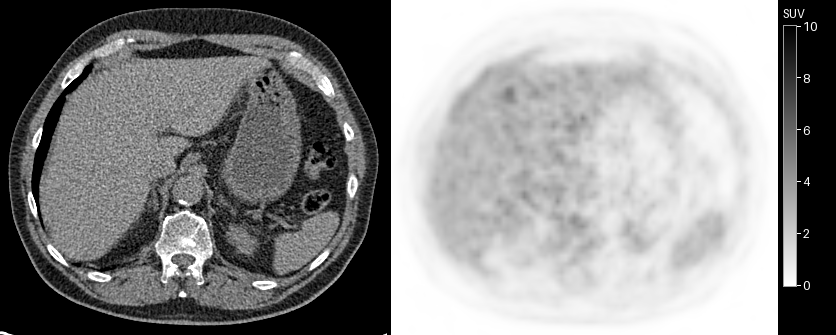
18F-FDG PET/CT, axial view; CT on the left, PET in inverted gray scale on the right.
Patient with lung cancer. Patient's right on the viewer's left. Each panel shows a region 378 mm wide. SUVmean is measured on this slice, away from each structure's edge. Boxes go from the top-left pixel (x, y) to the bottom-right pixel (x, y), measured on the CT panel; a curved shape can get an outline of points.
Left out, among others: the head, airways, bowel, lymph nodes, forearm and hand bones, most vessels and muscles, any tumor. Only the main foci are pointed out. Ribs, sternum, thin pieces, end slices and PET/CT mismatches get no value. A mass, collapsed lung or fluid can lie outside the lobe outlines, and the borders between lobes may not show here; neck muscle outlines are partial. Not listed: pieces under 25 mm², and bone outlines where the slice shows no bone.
Level of the lung bases and upper abdomen.
Structures:
Left adrenal gland: (218, 194) to (231, 206)
Right adrenal gland: (147, 183) to (157, 206)
Left kidney: (228, 224) to (258, 254); SUVmean 2.7, similar to the liver
Liver: (39, 57) to (267, 259); SUVmean 2.7
Right lower lobe: outline (59, 97) (63, 100) (41, 161) (36, 199) (31, 185) (36, 150) (51, 107) and (67, 77) to (83, 89)
Right middle lobe: (81, 67) to (87, 76)
Spleen: (273, 210) to (338, 274); SUVmean 2.4, similar to the liver
Stomach: (222, 64) to (300, 202); SUVmean 1.3, below the liver
Aorta: (172, 175) to (203, 203); SUVmean 2.5, similar to the liver
Inferior vena cava: (147, 155) to (175, 180); SUVmean 2.6, similar to the liver
Portal and splenic vein: (268, 214) to (291, 228)
Left deep back muscles: (192, 274) to (257, 306); SUVmean 0.8
Right deep back muscles: (102, 269) to (175, 302); SUVmean 0.8
Vertebra: (156, 210) to (212, 283); SUVmean 2.8
Right ribs: (62, 70) to (80, 86) and (33, 127) to (41, 146) and (28, 192) to (35, 216) and (47, 244) to (66, 265) and (88, 272) to (109, 280)
Left ribs: (319, 77) to (332, 94) and (344, 123) to (352, 139) and (349, 175) to (357, 196) and (310, 250) to (328, 268) and (253, 281) to (275, 288)